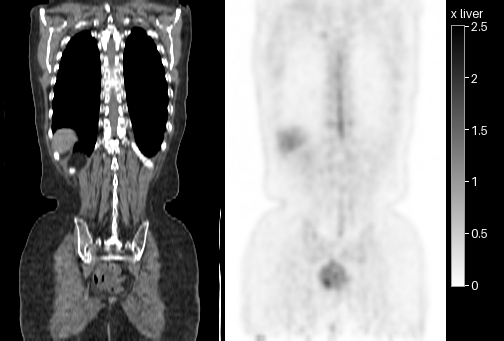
PET/CT with FDG, coronal slice; CT on the left, PET in inverted gray scale on the right.
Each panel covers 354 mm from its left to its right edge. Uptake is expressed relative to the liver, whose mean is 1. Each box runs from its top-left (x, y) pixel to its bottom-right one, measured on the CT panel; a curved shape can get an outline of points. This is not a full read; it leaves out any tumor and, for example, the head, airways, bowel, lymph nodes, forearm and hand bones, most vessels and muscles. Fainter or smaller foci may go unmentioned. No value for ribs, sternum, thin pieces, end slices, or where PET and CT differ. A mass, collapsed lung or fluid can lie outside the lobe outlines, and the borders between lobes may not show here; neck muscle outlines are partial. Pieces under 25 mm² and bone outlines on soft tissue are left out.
The plane lies in the back part of the trunk.
| Structure | Location | Uptake |
|---|---|---|
| liver | (54, 128) to (76, 152) | mean uptake on this slice 1.0 times the whole liver's mean |
| lower lobe of the left lung | (124, 44) to (166, 152) | about 0.1 x liver |
| lower lobe of the right lung | (53, 53) to (99, 152) | about 0.2 x liver |
| upper lobe of the left lung | (127, 28) to (155, 49) | - |
| upper lobe of the right lung | (57, 31) to (98, 77) | about 0.2 x liver |
| left paraspinal muscles | (119, 147) to (148, 240) and (113, 6) to (128, 27) | about 0.3 x liver |
| right paraspinal muscles | (79, 156) to (112, 237) and (91, 9) to (106, 27) | about 0.3 x liver |
| left gluteus maximus | (124, 235) to (164, 337) | about 0.2 x liver |
| right gluteus maximus | (51, 235) to (98, 340) | about 0.3 x liver |
| left iliac bone | (132, 222) to (148, 259) | about 0.4 x liver |
| right iliac bone | (75, 219) to (90, 259) | about 0.4 x liver |
| sacrum | (88, 228) to (137, 262) | about 0.4 x liver |
| left scapula | outline (176, 9) (179, 9) (179, 15) (170, 31) (172, 41) (172, 68) (170, 68) (171, 41) (168, 31) (165, 30) (165, 28) (166, 25) (173, 24) (174, 19) (176, 18) and (156, 22) to (162, 27) | - |
| right scapula | outline (64, 22) (66, 22) (66, 24) (61, 28) (61, 30) (53, 30) (51, 34) (48, 56) (50, 71) (48, 71) (46, 56) (48, 41) (50, 37) (49, 28) (60, 28) and (40, 9) to (46, 24) | - |
| vertebrae (parts of 17 levels) | (105, 3) to (109, 12) and (108, 16) to (112, 24) and (94, 19) to (98, 24) and (124, 19) to (127, 24) and (104, 25) to (116, 33) and (98, 31) to (109, 40) and (113, 34) to (123, 40) and (102, 41) to (106, 49) and (116, 41) to (118, 49) and (104, 56) to (107, 68) and (115, 56) to (119, 68) and (104, 69) to (120, 80) and (104, 81) to (121, 93) and (105, 94) to (109, 102) and (117, 94) to (120, 102) and (105, 106) to (108, 115) and (119, 106) to (121, 115) and (104, 119) to (109, 134) and (117, 119) to (125, 137) and (102, 135) to (118, 152) and (122, 138) to (128, 143) and (111, 156) to (118, 168) and (113, 175) to (117, 187) and (113, 188) to (116, 202) and (113, 203) to (117, 218) and (112, 219) to (115, 227) | - |
| right ribs | (76, 22) to (80, 27) and (91, 31) to (97, 37) and (61, 38) to (69, 46) and (98, 41) to (101, 49) and (57, 53) to (60, 58) and (100, 53) to (102, 58) and (54, 66) to (58, 71) and (51, 78) to (55, 83) and (50, 91) to (52, 99) and (101, 94) to (103, 99) and (100, 103) to (103, 112) and (49, 109) to (51, 118) and (99, 122) to (102, 124) and (48, 128) to (51, 137) and (95, 141) to (100, 149) and (54, 153) to (58, 159) and (70, 169) to (74, 174) | - |
| left ribs | (124, 31) to (130, 33) and (149, 31) to (156, 37) and (121, 41) to (123, 49) and (157, 44) to (163, 52) and (119, 53) to (122, 58) and (162, 59) to (167, 65) and (121, 66) to (122, 71) and (165, 75) to (170, 80) and (168, 88) to (172, 96) and (121, 94) to (125, 99) and (168, 103) to (172, 112) and (123, 103) to (126, 112) and (126, 119) to (130, 127) and (167, 122) to (170, 130) and (162, 141) to (165, 149) and outline (132, 144) (135, 144) (137, 149) (140, 150) (143, 156) (145, 156) (146, 160) (150, 160) (151, 168) (147, 168) (147, 166) (144, 165) (144, 163) (140, 159) (140, 156) (137, 155) (137, 153) (133, 149) | - |